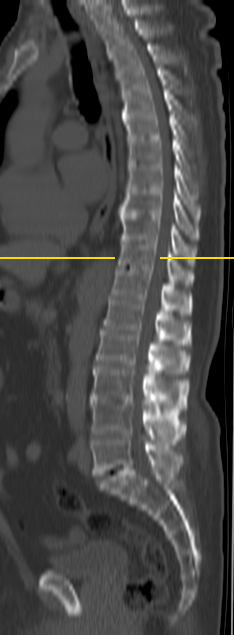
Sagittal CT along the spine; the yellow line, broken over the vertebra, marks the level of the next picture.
The line crosses the T11 vertebral body.
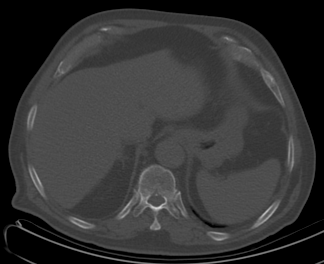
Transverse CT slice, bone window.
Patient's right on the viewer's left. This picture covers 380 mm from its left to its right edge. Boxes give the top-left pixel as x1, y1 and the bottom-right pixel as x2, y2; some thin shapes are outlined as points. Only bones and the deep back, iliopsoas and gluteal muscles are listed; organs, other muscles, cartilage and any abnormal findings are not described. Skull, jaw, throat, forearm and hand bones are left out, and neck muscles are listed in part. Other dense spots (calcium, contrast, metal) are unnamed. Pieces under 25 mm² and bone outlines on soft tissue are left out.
| Structure | Location |
|---|---|
| part of T10 | x1=150 y1=217 x2=160 y2=230 |
| T11 vertebra | x1=132 y1=165 x2=178 y2=218 |
| left 7th rib | x1=265 y1=78 x2=283 y2=105 |
| left 8th rib | x1=287 y1=138 x2=293 y2=171 |
| left 9th rib | outline 276,201 279,202 272,214 258,226 251,228 |
| left 10th rib | x1=207 y1=232 x2=228 y2=240 |
| left 11th rib | x1=175 y1=192 x2=187 y2=217 |
| right 7th rib | x1=55 y1=62 x2=64 y2=75 |
| right 8th rib | x1=27 y1=104 x2=35 y2=130 |
| right 9th rib | x1=29 y1=166 x2=45 y2=198 |
| right 10th rib | x1=69 y1=217 x2=94 y2=228 |
| right 11th rib | x1=117 y1=191 x2=138 y2=218 |
| left deep back muscles | x1=160 y1=215 x2=199 y2=241 |
| right deep back muscles | x1=108 y1=214 x2=150 y2=235 |